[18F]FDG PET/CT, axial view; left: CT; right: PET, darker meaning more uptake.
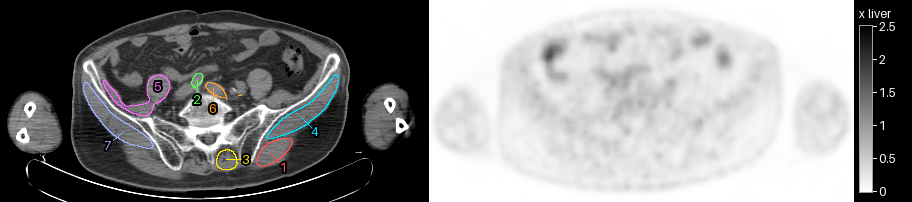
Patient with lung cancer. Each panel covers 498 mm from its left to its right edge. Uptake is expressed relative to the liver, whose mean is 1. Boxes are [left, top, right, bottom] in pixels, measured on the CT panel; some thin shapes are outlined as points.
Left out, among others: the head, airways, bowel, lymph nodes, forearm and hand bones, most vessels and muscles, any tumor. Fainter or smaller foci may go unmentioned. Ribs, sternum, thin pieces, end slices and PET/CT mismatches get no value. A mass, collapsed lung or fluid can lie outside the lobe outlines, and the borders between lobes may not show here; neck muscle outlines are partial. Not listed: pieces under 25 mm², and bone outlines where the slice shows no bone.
The slice passes through the pelvis.
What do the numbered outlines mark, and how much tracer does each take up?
1: left gluteus maximus, mean uptake 0.3 times the liver's
2: right iliac artery
3: left deep back muscles, mean uptake 0.3 times the liver's
4: left gluteus medius, mean uptake 0.3 times the liver's
5: right iliopsoas, mean uptake 0.3 times the liver's
6: left iliac vein
7: right gluteus medius, mean uptake 0.3 times the liver's
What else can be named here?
Left iliac artery: [232, 81, 245, 91]
Right iliac vein: [175, 84, 191, 99]
Right deep back muscles: [184, 153, 206, 173]; mean uptake 0.3 times the liver's
Right gluteus maximus: [123, 147, 165, 174]; mean uptake 0.3 times the liver's
Left iliacus: outline 320,65 318,81 304,96 276,106 267,104 266,101 279,91 298,91; mean uptake 0.2 times the liver's
Left psoas: [247, 70, 271, 97]; mean uptake 0.3 times the liver's
Left ilium: outline 330,54 338,57 336,68 307,100 280,115 272,123 260,140 253,159 243,165 239,159 241,143 246,134 259,124 263,107 271,110 283,109 305,98 319,82; mean uptake 0.3 times the liver's
Right ilium: outline 88,60 93,63 104,92 119,109 136,118 150,118 153,128 171,142 182,159 179,169 169,167 143,129 116,111 101,95 83,68; mean uptake 0.3 times the liver's
Sacrum: outline 258,106 262,106 260,117 245,130 236,143 221,144 214,152 212,162 197,147 182,150 172,138 155,129 152,122 156,117 185,128 190,123 212,125 215,123 213,121 221,117 227,124; mean uptake 0.3 times the liver's
Vertebra: [180, 96, 229, 122]; mean uptake 0.6 times the liver's